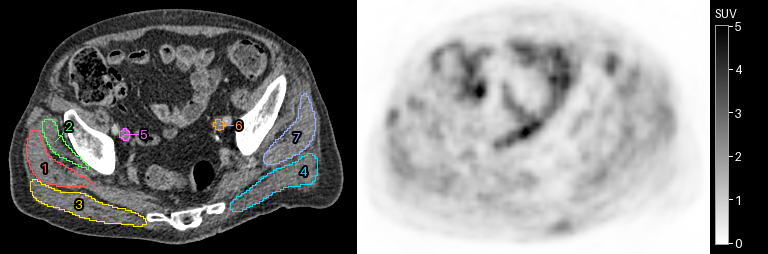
[18F]FDG PET/CT, axial view; CT on the left, PET in inverted gray scale on the right.
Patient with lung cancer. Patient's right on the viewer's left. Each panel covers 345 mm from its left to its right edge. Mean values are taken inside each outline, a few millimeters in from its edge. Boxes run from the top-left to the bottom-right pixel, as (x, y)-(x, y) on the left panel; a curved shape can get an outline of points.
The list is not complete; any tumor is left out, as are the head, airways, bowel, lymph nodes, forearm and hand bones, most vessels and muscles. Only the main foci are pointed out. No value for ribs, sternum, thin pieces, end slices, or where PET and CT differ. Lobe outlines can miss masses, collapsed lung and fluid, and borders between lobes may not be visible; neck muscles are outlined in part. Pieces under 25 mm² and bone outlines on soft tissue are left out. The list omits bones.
Pelvis.
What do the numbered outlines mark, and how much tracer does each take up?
1: right gluteus medius, mean SUV 1.7
2: right gluteus minimus, mean SUV 1.1
3: right gluteus maximus, mean SUV 0.8
4: left gluteus maximus, mean SUV 0.9
5: right iliac vein
6: left iliac vein
7: left gluteus medius, mean SUV 1.6
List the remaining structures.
Left iliac artery: (223, 116)-(231, 124)
Right iliac artery: (112, 124)-(118, 134)
Left gluteus minimus: outline (293, 82) (303, 88) (294, 115) (266, 143) (267, 131) (280, 117) (287, 90); mean SUV 1.4
Left iliopsoas muscle: outline (276, 67) (282, 68) (282, 74) (266, 87) (262, 97) (249, 109) (233, 103) (232, 96) (236, 90) (254, 87); mean SUV 1.0
Right iliopsoas muscle: outline (55, 99) (71, 102) (86, 110) (103, 111) (109, 119) (108, 130) (101, 132) (95, 129) (74, 110) (55, 109) (52, 104); mean SUV 1.2
There is increased uptake outside the named organs at (118, 86)-(126, 96) and (165, 128)-(172, 135) (highest among them: peak above the display maximum of SUV 5).